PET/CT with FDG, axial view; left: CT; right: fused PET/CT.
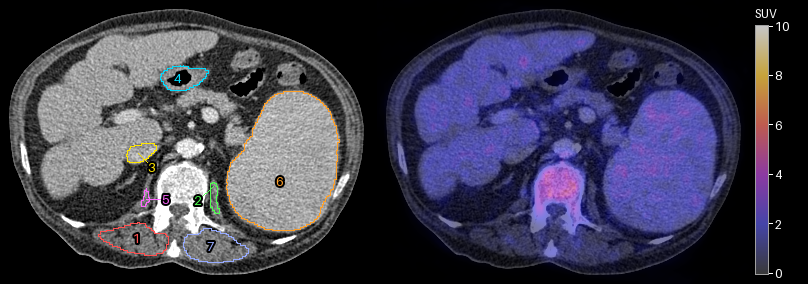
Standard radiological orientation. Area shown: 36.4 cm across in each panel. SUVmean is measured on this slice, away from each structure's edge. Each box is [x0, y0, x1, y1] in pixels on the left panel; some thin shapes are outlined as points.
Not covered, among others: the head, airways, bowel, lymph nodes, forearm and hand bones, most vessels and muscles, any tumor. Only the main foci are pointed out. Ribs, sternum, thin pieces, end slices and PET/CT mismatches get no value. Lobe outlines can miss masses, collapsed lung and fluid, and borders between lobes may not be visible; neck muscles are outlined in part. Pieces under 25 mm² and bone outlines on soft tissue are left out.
Abdominal level.
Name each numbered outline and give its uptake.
1: right deep back muscles, SUVmean 0.8
2: left psoas
3: inferior vena cava, SUVmean 1.1
4: stomach, SUVmean 0.8
5: right psoas
6: spleen, SUVmean 2.0
7: left deep back muscles, SUVmean 1.0
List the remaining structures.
Left adrenal gland: [210, 140, 222, 153]
Right adrenal gland: [124, 174, 134, 184]
Liver: [38, 31, 217, 196]; SUVmean 1.8
Pancreas: outline 194,86 223,93 234,103 231,113 239,117 237,125 245,134 242,142 227,144 224,134 230,119 221,115 214,105 206,101 186,107 177,104 178,97; SUVmean 1.4
Aorta: [177, 137, 197, 158]; SUVmean 1.9
Portal and splenic vein: [113, 108, 143, 124] and [201, 106, 217, 122]; SUVmean 1.7
Vertebrae (parts of two levels): [154, 162, 223, 233] and [161, 220, 166, 227] and [169, 240, 179, 256]; SUVmean 3.7
Right ribs: [20, 142, 29, 172] and [61, 214, 83, 226]
Left ribs: [334, 174, 348, 196] and [274, 236, 296, 242]